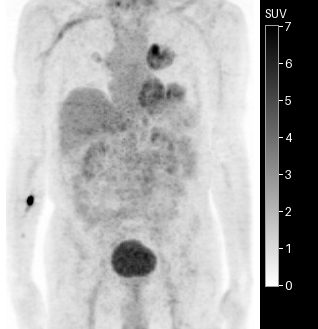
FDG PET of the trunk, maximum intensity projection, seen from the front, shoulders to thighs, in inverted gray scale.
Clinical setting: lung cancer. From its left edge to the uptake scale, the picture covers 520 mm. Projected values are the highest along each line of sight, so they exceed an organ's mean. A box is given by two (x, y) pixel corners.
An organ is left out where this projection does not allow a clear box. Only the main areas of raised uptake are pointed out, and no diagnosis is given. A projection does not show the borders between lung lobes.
The heart is at (106, 63)-(170, 119), peak SUV 5.3 in this picture. Liver, (58, 87)-(144, 161), projected value about SUV 2.9. Left kidney, (145, 122)-(184, 177), peak SUV 4.5 in this picture. Right kidney, (75, 134)-(110, 187), peak SUV 4.1 in this picture. Urinary bladder (110, 240)-(157, 279): peak SUV 6.4 in this picture.
There is a focus of increased uptake in or next to an elbow, forearm or hand (peak over SUV 7, where the scale ends), at (26, 195)-(34, 206). There is a focus of increased uptake in the chest, left of the midline (peak over SUV 7, where the scale ends), at (145, 43)-(165, 70). There is a focus of increased uptake in the chest, left of the midline (peak SUV 5.5 in this picture), at (165, 85)-(184, 99). Focal uptake over the right thyroid lobe, at (114, 0)-(120, 7): peak SUV 5.4 in this picture. A focus of increased uptake lies in the chest, left of the midline, at (161, 49)-(172, 64); peak SUV 4.6 in this picture. A focus of increased uptake lies in the lower neck or upper chest, left of the midline, at (144, 0)-(152, 6); peak SUV 3.8 in this picture.